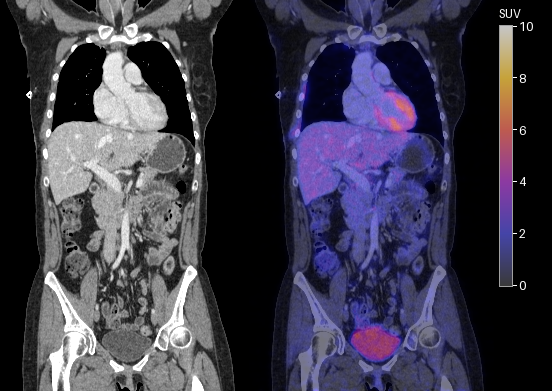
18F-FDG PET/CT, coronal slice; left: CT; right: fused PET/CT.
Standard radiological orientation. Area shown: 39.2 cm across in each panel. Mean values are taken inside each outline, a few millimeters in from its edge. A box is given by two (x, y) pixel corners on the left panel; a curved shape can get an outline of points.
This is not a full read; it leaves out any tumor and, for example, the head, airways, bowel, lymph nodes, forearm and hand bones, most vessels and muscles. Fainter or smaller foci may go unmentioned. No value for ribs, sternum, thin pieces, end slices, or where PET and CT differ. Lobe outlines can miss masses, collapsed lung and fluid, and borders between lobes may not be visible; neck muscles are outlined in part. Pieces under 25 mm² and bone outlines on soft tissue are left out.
The plane lies in the middle of the trunk.
On this slice:
Urinary bladder: (102, 328)-(150, 361); peak SUV 5.7 in this picture
Liver: (47, 121)-(162, 203); SUVmean about 2.7
Left lower lobe: (160, 106)-(193, 143); SUVmean about 0.4
Right lower lobe: (76, 117)-(94, 120)
Right middle lobe: (53, 81)-(99, 126); SUVmean about 0.5
Left upper lobe: (127, 41)-(187, 116); SUVmean about 0.5
Right upper lobe: (59, 43)-(104, 83); SUVmean about 0.6
Pancreas: (96, 186)-(120, 214) and (139, 166)-(156, 185); SUVmean about 2.2
Stomach: (145, 134)-(185, 172); SUVmean about 1.1
Myocardium: outline (135, 89) (148, 89) (161, 98) (167, 113) (164, 127) (158, 130) (145, 131) (130, 125) (125, 102) (132, 108) (137, 122) (143, 126) (154, 127) (163, 120) (160, 104) (152, 96) (138, 94); SUVmean about 3.7
Right atrium: (92, 82)-(123, 123); SUVmean about 1.8
Left ventricle: (125, 91)-(162, 126); SUVmean about 3.5
Right ventricle: (116, 104)-(131, 128)
Aorta: (102, 52)-(129, 96) and (121, 211)-(128, 244); SUVmean about 1.8
Left external iliac artery: (151, 308)-(154, 313)
Right common iliac artery: (112, 246)-(124, 267)
Right iliac artery: (95, 304)-(98, 309)
Left external iliac or femoral vein: (151, 313)-(156, 324)
Right iliac vein: (93, 310)-(99, 321)
Inferior vena cava: (104, 217)-(115, 254); SUVmean about 1.4
Portal and splenic vein: outline (94, 158) (98, 158) (97, 164) (99, 166) (120, 181) (120, 191) (116, 191) (106, 184) (93, 170) (81, 164) and (135, 178)-(141, 186); SUVmean about 2.0
Pulmonary artery: (123, 63)-(141, 83); SUVmean about 1.8
Left gluteus medius: (191, 280)-(209, 331); SUVmean about 0.8
Right gluteus medius: (38, 287)-(52, 349); SUVmean about 0.8
Left gluteus minimus: outline (188, 288) (191, 288) (192, 291) (190, 314) (198, 328) (198, 333) (193, 323) (188, 319) (184, 309) (185, 295); SUVmean about 0.8
Right gluteus minimus: (51, 292)-(62, 339); SUVmean about 1.0
Left iliopsoas: (152, 276)-(182, 322) and (180, 353)-(190, 369); SUVmean about 0.8
Right iliopsoas: (62, 271)-(96, 324); SUVmean about 0.9
Left ilium and acetabulum: outline (189, 265) (195, 269) (195, 276) (188, 283) (184, 293) (181, 306) (182, 322) (170, 330) (168, 334) (170, 339) (165, 349) (153, 347) (160, 328) (172, 316) (177, 295) (182, 289) (183, 278); SUVmean about 1.1
Left pubic bone: outline (147, 353) (148, 356) (146, 357) (146, 361) (140, 369) (138, 371) (136, 369) (133, 369) (132, 366) (144, 357)
Right ilium and acetabulum: outline (49, 271) (53, 273) (73, 311) (92, 332) (96, 342) (92, 354) (88, 352) (90, 343) (86, 339) (85, 341) (79, 335) (66, 334) (67, 332) (64, 330) (66, 318) (62, 311) (59, 297) (44, 282) (44, 278); SUVmean about 1.0
Right pubic bone: (109, 359)-(123, 371)
Left clavicle: (125, 23)-(136, 37); SUVmean about 0.5
Right clavicle: (98, 25)-(111, 38); SUVmean about 0.8
Left femur: (169, 325)-(190, 347) and (191, 375)-(203, 390); SUVmean about 0.5
Right femur: (49, 332)-(86, 390); SUVmean about 0.6
Sternum: (110, 34)-(132, 42)
Right ribs: (86, 36)-(93, 42) and (71, 44)-(75, 51) and (60, 61)-(64, 65) and (53, 74)-(56, 79) and (50, 93)-(54, 100) and (47, 110)-(51, 117) and (46, 129)-(49, 137) and (43, 149)-(46, 158) and (43, 177)-(48, 185)
Left ribs: (140, 33)-(150, 40) and (162, 41)-(168, 47) and (176, 59)-(179, 65) and (182, 74)-(186, 80) and (186, 94)-(189, 100) and (191, 112)-(193, 120) and (194, 131)-(197, 137) and (196, 153)-(199, 163) and (192, 181)-(196, 187)